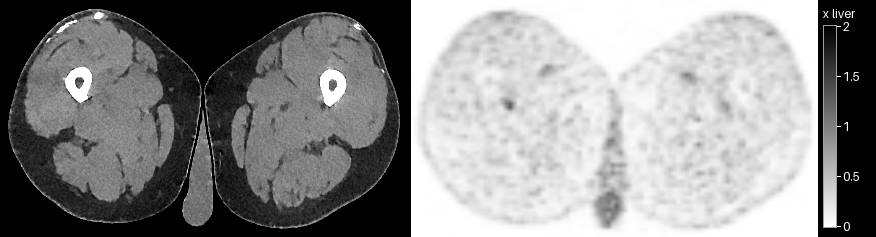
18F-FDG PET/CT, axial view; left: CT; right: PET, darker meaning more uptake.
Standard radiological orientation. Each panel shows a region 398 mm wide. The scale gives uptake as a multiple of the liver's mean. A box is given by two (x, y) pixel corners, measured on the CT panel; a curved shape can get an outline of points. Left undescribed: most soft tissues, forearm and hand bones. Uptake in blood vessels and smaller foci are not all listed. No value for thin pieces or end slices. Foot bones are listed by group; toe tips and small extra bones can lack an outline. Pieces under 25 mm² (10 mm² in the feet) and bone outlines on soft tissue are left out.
The slice passes through the thighs.
The left femur is at (321, 66)-(346, 104), about 0.2 x liver. Right femur (66, 65)-(91, 101): about 0.2 x liver.